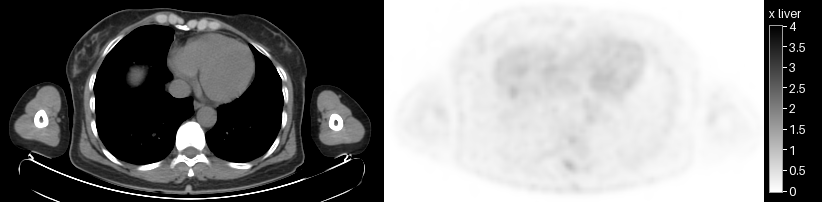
FDG PET/CT, axial view; CT on the left, PET in inverted gray scale on the right.
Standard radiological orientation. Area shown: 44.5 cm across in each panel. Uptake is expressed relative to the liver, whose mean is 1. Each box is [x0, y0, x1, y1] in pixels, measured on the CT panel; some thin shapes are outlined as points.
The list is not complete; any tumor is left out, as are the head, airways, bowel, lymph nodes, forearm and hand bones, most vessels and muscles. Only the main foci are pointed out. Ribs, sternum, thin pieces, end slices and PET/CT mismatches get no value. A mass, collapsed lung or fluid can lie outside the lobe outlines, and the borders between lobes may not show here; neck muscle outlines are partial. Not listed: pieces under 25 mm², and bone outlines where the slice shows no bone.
Chest.
Anatomy and uptake:
- Left lower lobe: [205, 66, 282, 162]; mean uptake 0.3 times the liver's
- Right lower lobe: [94, 56, 193, 163]; mean uptake 0.4 times the liver's
- Right middle lobe: [105, 25, 174, 63]; mean uptake 0.3 times the liver's
- Left upper lobe: outline 250,45 266,57 272,65 265,66 256,71 256,59
- Myocardium: outline 236,43 245,45 252,53 255,64 253,77 246,91 238,98 218,103 204,93 200,87 199,75 217,53
- Right atrium: [169, 57, 193, 82]
- Left ventricle: [207, 49, 249, 95]; mean uptake 0.7 times the liver's
- Right ventricle: [177, 33, 237, 74]; mean uptake 0.6 times the liver's
- Aorta: [196, 107, 216, 128]; mean uptake 0.6 times the liver's
- Inferior vena cava: [168, 80, 190, 98]; mean uptake 0.6 times the liver's
- Left deep back muscles: [194, 164, 233, 179]; mean uptake 0.3 times the liver's
- Right deep back muscles: [151, 164, 186, 180]; mean uptake 0.3 times the liver's
- Left humerus: [329, 113, 342, 130]
- Right humerus: [35, 110, 47, 127]
- Vertebrae (parts of two levels): [176, 122, 204, 150] and [171, 155, 208, 167] and [189, 169, 192, 176]
- Right ribs: [103, 37, 120, 55] and [89, 74, 94, 89] and [90, 98, 94, 111] and [91, 121, 97, 136] and [103, 150, 120, 164] and [134, 162, 160, 170]
- Left ribs: [254, 45, 269, 57] and [277, 68, 286, 80] and [283, 88, 287, 102] and [282, 112, 286, 126] and [266, 137, 279, 156] and [229, 163, 254, 168]